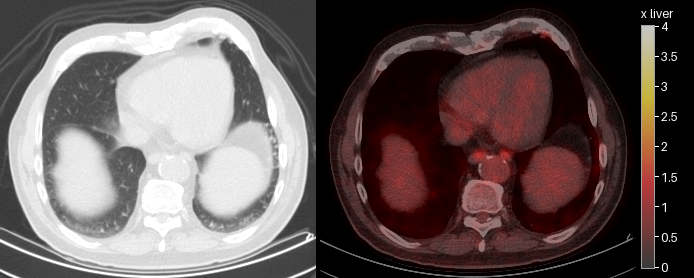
FDG PET/CT, axial view (lung window); CT on the left, PET fused with CT on the right.
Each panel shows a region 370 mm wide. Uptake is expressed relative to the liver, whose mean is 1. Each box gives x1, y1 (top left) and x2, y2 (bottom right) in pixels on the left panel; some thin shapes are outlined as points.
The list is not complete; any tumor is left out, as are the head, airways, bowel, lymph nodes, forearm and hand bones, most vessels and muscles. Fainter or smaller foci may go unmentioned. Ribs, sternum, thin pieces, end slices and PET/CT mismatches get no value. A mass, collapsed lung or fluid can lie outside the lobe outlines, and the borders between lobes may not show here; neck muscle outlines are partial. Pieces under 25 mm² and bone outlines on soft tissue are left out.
Lower chest and upper abdomen.
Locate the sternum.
At x1=142 y1=36 x2=173 y2=54.
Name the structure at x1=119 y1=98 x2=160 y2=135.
Right atrium, mean uptake 0.8 times the liver's.
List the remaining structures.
Vertebrae (parts of two levels): x1=143 y1=180 x2=182 y2=212 and x1=144 y1=220 x2=180 y2=235 and x1=159 y1=241 x2=163 y2=250; mean uptake 0.6 times the liver's
Left deep back muscles: x1=168 y1=231 x2=211 y2=251; mean uptake 0.4 times the liver's
Right middle lobe: x1=42 y1=51 x2=140 y2=132; mean uptake 0.2 times the liver's
Right ribs: x1=54 y1=59 x2=65 y2=75 and x1=35 y1=115 x2=41 y2=144 and x1=35 y1=157 x2=41 y2=174 and x1=37 y1=184 x2=46 y2=203 and outline 60,226 63,226 87,243 99,244 94,247 87,247 79,244 67,236 61,230
Left lower lobe: outline 205,152 209,152 209,157 199,177 200,202 210,212 220,216 235,214 248,207 267,189 270,176 278,174 268,206 257,220 228,233 210,230 201,224 192,208 192,198 196,174 199,173 195,154 and outline 244,113 258,113 261,117 268,117 277,138 278,161 273,163 274,153 270,143 272,139 258,121 249,120 228,130 229,124 239,121 245,116; mean uptake 0.4 times the liver's
Aorta: x1=158 y1=156 x2=189 y2=181; mean uptake 0.8 times the liver's
Spleen: x1=203 y1=147 x2=262 y2=211; mean uptake 0.8 times the liver's
Liver: x1=57 y1=134 x2=104 y2=208
Right lower lobe: x1=42 y1=125 x2=145 y2=238; mean uptake 0.4 times the liver's
Right ventricle: x1=132 y1=57 x2=204 y2=119; mean uptake 0.7 times the liver's
Right deep back muscles: x1=118 y1=231 x2=157 y2=251; mean uptake 0.5 times the liver's
Left ventricle: x1=177 y1=65 x2=225 y2=136; mean uptake 0.7 times the liver's
Inferior vena cava: x1=124 y1=129 x2=148 y2=144
Myocardium: outline 208,59 224,62 231,73 230,106 220,134 210,143 192,145 172,132 167,118 192,71; mean uptake 0.5 times the liver's
Left ribs: x1=245 y1=48 x2=254 y2=63 and x1=268 y1=100 x2=275 y2=126 and x1=279 y1=145 x2=286 y2=166 and x1=275 y1=181 x2=283 y2=202 and x1=223 y1=227 x2=255 y2=242
Left upper lobe: x1=220 y1=38 x2=269 y2=123 and x1=197 y1=38 x2=212 y2=44; mean uptake 0.1 times the liver's